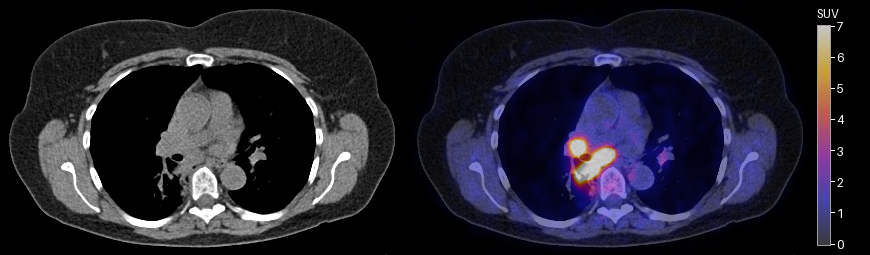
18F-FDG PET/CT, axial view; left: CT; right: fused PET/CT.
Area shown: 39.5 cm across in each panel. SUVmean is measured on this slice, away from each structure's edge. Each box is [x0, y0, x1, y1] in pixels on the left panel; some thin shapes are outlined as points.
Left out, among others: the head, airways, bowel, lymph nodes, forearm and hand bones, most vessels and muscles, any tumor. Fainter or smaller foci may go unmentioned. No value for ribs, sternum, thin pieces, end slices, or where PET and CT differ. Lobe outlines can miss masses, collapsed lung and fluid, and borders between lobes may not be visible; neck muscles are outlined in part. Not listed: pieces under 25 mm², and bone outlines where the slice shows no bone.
The slice passes through the chest.
| Structure | Location | Uptake |
|---|---|---|
| left lower lobe | [230, 157, 312, 213] | SUVmean 0.5 |
| right lower lobe | [100, 159, 181, 219] | SUVmean 0.5 |
| left upper lobe | [202, 63, 315, 159] | SUVmean 0.5 |
| right upper lobe | [90, 65, 201, 178] | SUVmean 0.4 |
| aorta | [176, 96, 209, 127] and [220, 163, 246, 190] | SUVmean 1.2 |
| pulmonary artery | outline 214,93 229,97 232,108 229,127 195,150 162,152 165,143 179,142 207,129 and [256, 151, 264, 159] | SUVmean 1.1 |
| left deep back muscles | [211, 213, 244, 230] | SUVmean 1.1 |
| right deep back muscles | [173, 216, 203, 230] | SUVmean 1.1 |
| left scapula | [314, 152, 349, 201] | - |
| right scapula | [62, 162, 98, 210] | - |
| sternum | [186, 54, 212, 65] | - |
| vertebra | [193, 166, 218, 199] and [190, 207, 224, 221] | SUVmean 2.3 |
| right ribs | [110, 71, 129, 87] and [87, 105, 95, 119] and [83, 133, 89, 149] and [91, 168, 101, 190] and [125, 216, 172, 226] | - |
| left ribs | [273, 68, 293, 84] and [307, 97, 316, 115] and [316, 130, 321, 144] and [308, 159, 318, 184] and [233, 208, 281, 220] | - |
Increased uptake in the chest, right of the midline, next to the right lower lobe and the pulmonary artery covers [159, 135, 210, 193] (peak above SUV 7, the top of the scale).